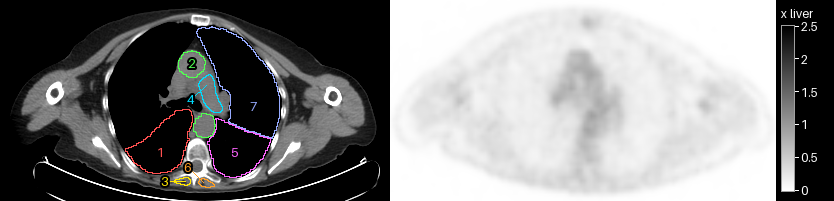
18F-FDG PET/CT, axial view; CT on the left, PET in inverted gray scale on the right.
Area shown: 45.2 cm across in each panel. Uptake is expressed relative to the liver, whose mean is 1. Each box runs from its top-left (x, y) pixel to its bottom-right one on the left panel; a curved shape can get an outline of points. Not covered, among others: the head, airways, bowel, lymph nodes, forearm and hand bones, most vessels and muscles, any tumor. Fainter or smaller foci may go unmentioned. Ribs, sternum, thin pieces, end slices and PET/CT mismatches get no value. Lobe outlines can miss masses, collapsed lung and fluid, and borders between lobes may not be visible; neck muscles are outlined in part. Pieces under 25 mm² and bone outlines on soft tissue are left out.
Thoracic level.
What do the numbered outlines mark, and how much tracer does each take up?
1: right lower lobe, mean uptake 0.2 times the liver's
2: aorta, mean uptake 0.7 times the liver's
3: right deep back muscles
4: pulmonary artery
5: left lower lobe, mean uptake 0.2 times the liver's
6: left deep back muscles
7: left upper lobe, mean uptake 0.2 times the liver's
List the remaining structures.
Right upper lobe: (109, 23) to (195, 149); mean uptake 0.2 times the liver's
Left humerus: (324, 86) to (341, 105); mean uptake 0.3 times the liver's
Right humerus: (46, 81) to (63, 103); mean uptake 0.3 times the liver's
Left scapula: (269, 141) to (299, 171)
Right scapula: (93, 136) to (118, 165)
Sternum: (191, 15) to (210, 25)
Vertebrae (parts of two levels): outline (192, 141) (200, 141) (205, 145) (208, 152) (205, 167) (219, 178) (218, 182) (204, 175) (192, 177) (186, 174) (174, 177) (175, 173) (187, 168) (187, 148) and (192, 178) to (195, 183)
Right ribs: (130, 25) to (151, 43) and (105, 69) to (111, 83) and (104, 97) to (107, 110) and (109, 122) to (115, 136) and (122, 152) to (138, 172) and (182, 158) to (186, 167)
Left ribs: (266, 62) to (278, 77) and (279, 89) to (284, 98) and (281, 107) to (284, 118) and (270, 134) to (277, 150) and (208, 161) to (214, 173) and (226, 168) to (259, 181)